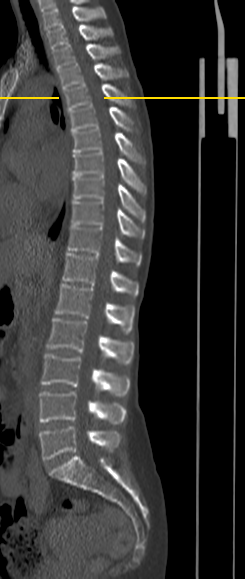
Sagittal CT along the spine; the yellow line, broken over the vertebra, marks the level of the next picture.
Level: T5.
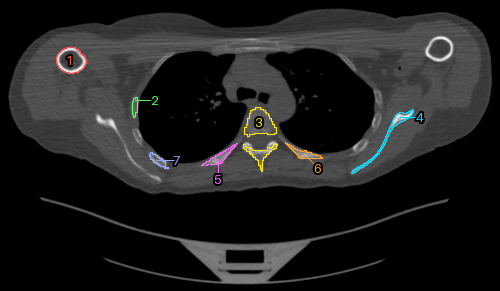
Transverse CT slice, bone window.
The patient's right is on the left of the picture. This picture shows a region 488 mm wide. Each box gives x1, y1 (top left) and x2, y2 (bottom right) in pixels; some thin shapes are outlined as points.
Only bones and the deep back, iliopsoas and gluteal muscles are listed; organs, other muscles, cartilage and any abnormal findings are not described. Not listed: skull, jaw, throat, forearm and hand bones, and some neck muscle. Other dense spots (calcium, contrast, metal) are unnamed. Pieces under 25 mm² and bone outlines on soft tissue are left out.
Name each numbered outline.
1: right humerus
2: right 3rd rib
3: T5 vertebra
4: left scapula
5: right 6th rib
6: left 6th rib
7: right 5th rib
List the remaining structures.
Part of T6: x1=267 y1=141 x2=274 y2=146
Left 2nd rib: x1=338 y1=53 x2=356 y2=69
Left 3rd rib: x1=374 y1=89 x2=382 y2=103
Left 4th rib: x1=372 y1=112 x2=380 y2=131
Left 5th rib: x1=350 y1=138 x2=368 y2=154
Right 2nd rib: x1=153 y1=52 x2=174 y2=71
Right 4th rib: x1=132 y1=129 x2=140 y2=143
Sternum: x1=223 y1=38 x2=280 y2=51
Left humerus: x1=424 y1=35 x2=453 y2=61
Right scapula: outline 96,114 110,117 114,121 132,158 147,172 158,176 159,180 149,176 130,160 116,133 100,124 96,119
Left deep back muscles: x1=266 y1=154 x2=297 y2=173
Right deep back muscles: x1=224 y1=155 x2=256 y2=176